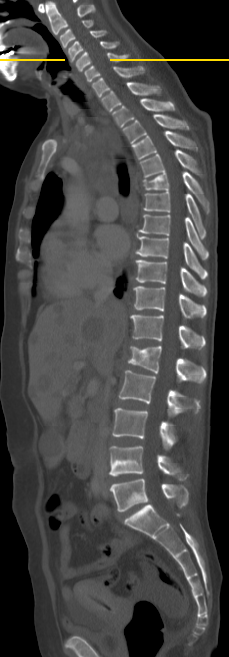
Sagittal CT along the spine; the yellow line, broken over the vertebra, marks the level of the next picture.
Level: C5.
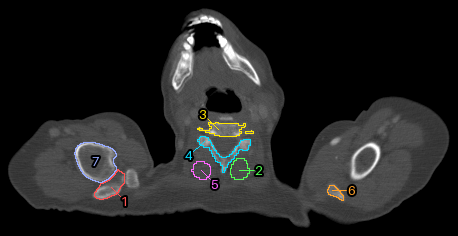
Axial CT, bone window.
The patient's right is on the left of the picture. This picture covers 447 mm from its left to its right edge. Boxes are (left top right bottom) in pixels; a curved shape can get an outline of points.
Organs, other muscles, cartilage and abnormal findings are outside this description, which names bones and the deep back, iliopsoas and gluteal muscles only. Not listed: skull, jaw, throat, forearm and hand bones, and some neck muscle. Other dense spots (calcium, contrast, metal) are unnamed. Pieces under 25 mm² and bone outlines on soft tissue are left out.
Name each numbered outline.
1: right scapula
2: left deep back muscles (part)
3: C5 vertebra
4: C6 vertebra
5: right deep back muscles (part)
6: left scapula
7: right humerus
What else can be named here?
Part of C4: (220 116 231 119)
Right clavicle: (125 169 138 187)
Left humerus: (348 141 380 180)